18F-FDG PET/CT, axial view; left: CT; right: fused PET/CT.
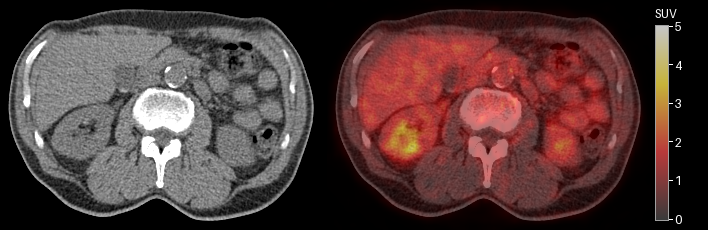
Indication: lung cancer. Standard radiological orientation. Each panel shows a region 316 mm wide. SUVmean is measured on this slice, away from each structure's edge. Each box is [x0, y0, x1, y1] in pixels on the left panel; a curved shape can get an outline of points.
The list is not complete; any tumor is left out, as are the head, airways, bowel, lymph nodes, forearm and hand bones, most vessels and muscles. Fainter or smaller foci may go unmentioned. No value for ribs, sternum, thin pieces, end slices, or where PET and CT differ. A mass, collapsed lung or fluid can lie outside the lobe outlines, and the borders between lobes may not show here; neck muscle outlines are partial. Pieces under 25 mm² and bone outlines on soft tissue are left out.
Abdomen.
On this slice:
- Gallbladder: [115, 64, 134, 86]; mean SUV 0.9, below the liver
- Left kidney: [216, 125, 252, 164]; mean SUV 1.9, above the liver
- Right kidney: [51, 104, 112, 158]; mean SUV 2.2, above the liver
- Liver: [35, 34, 168, 129]; mean SUV 1.6
- Aorta: [164, 64, 186, 86]; mean SUV 1.5, similar to the liver
- IVC: [138, 71, 160, 86]; mean SUV 1.7, similar to the liver
- Left paraspinal muscles: [167, 156, 224, 204]; mean SUV 0.6
- Right paraspinal muscles: [91, 156, 154, 198]; mean SUV 0.6
- Left psoas muscle: [191, 105, 209, 147]; mean SUV 0.9
- Right psoas muscle: [116, 102, 130, 143]; mean SUV 0.8
- Vertebrae (parts of two levels): [133, 90, 194, 132] and [141, 136, 154, 153] and [171, 139, 180, 155] and outline 150,144 157,147 161,156 168,145 172,145 174,150 175,155 164,162 161,186 156,183 158,170 155,159 145,155; mean SUV 1.6
- Right ribs: [24, 94, 29, 106] and [34, 131, 41, 146]
- Left rib: [282, 134, 287, 146]